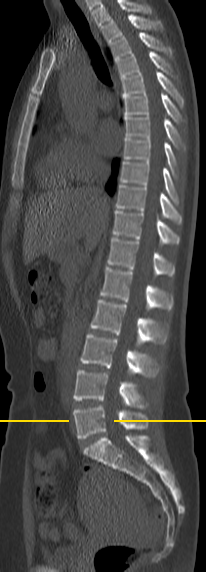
Sagittal CT along the spine; the yellow line, broken over the vertebra, marks the level of the next picture.
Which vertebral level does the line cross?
The line crosses the L5 vertebral body.
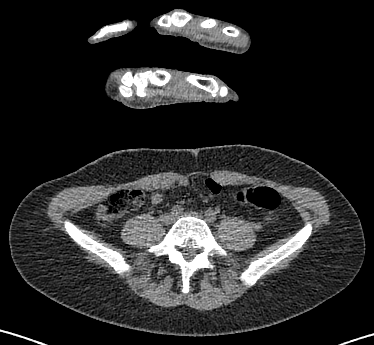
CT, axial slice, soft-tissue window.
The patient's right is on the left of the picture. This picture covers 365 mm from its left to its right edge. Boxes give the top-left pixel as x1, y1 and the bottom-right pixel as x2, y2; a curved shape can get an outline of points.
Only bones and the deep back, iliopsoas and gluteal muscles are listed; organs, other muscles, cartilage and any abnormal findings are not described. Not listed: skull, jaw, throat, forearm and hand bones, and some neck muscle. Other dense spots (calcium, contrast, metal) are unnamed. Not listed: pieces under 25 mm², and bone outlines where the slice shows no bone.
Structures:
- L5: outline 181,217 202,220 225,253 220,255 208,251 205,256 211,267 198,267 191,273 187,292 183,292 181,266 172,262 168,253 158,255 149,250 165,239
- Left iliac bone: outline 308,223 311,225 310,235 301,247 271,265 250,286 245,284 241,274 254,260 277,250
- Right iliac bone: outline 64,220 73,223 95,242 119,253 128,270 118,273 105,259 78,244 64,227
- Left paraspinal muscles: x1=192 y1=273 x2=239 y2=309
- Right paraspinal muscles: x1=131 y1=260 x2=180 y2=304
- Left gluteus medius: x1=275 y1=263 x2=287 y2=270
- Right gluteus medius: x1=83 y1=251 x2=107 y2=267
- Left psoas muscle: x1=217 y1=217 x2=254 y2=249
- Right psoas muscle: x1=121 y1=216 x2=164 y2=245